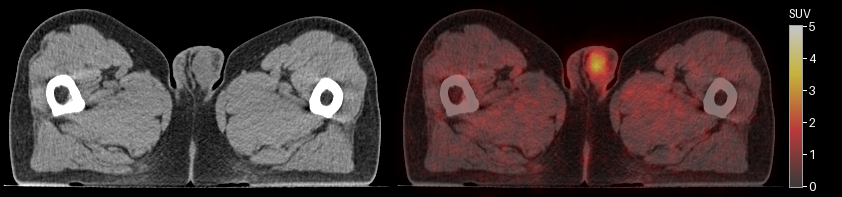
18F-FDG PET/CT, transverse slice; CT on the left, PET fused with CT on the right.
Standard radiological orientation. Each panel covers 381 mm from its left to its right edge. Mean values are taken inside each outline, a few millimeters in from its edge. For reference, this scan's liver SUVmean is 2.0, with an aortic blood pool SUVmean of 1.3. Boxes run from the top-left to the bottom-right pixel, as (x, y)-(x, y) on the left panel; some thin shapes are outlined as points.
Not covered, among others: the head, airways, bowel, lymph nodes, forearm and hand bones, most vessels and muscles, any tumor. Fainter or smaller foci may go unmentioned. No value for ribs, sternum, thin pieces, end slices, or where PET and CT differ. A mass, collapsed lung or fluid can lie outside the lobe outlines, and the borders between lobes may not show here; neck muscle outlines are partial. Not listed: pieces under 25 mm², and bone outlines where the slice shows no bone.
Level of the upper thighs, below the pelvic bones.
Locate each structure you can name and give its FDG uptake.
| Structure | Location | Uptake |
|---|---|---|
| left gluteus maximus | (291, 130)-(349, 168) | mean SUV 0.4 |
| right gluteus maximus | (36, 126)-(110, 169) | mean SUV 0.5 |
| left femur | (310, 77)-(342, 117) | mean SUV 0.4 |
| right femur | (46, 74)-(84, 115) | mean SUV 0.6 |